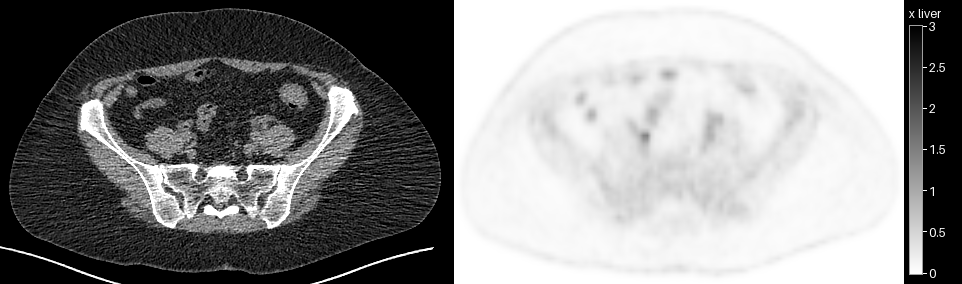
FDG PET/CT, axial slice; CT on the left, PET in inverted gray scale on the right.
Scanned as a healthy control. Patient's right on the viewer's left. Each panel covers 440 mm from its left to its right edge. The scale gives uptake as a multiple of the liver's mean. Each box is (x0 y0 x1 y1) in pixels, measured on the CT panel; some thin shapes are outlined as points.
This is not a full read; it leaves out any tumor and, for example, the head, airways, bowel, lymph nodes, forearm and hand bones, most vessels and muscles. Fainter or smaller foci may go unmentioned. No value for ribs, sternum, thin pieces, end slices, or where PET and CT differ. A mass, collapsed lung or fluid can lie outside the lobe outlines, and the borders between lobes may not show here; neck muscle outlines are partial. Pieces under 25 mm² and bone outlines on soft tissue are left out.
The slice passes through the pelvis.
Right iliac artery at (177 123 185 130). Left iliac vein: (251 131 260 144). The right iliac vein is at (183 131 191 142). Left deep back muscles, (224 215 257 231), mean uptake 0.2 times the liver's. Right deep back muscles, (186 214 216 231), mean uptake 0.2 times the liver's. The left gluteus maximus is at (295 197 319 216). Right gluteus maximus at (120 198 151 222). The left gluteus medius is at outline 355,115 360,120 359,134 344,164 313,194 297,201 295,192 301,178, mean uptake 0.3 times the liver's. Right gluteus medius, outline 84,134 94,138 137,175 147,191 147,202 138,202 95,165 81,144 81,135, mean uptake 0.2 times the liver's. Left psoas (260 125 293 154): mean uptake 0.3 times the liver's. Left iliacus outline 326,105 330,119 324,136 310,153 291,162 288,155 314,133: mean uptake 0.2 times the liver's. Right psoas (148 128 183 154): mean uptake 0.3 times the liver's. Right iliacus: outline 115,135 132,148 150,154 154,158 153,162 146,162 127,153 121,147. Left ilium, outline 332,85 351,92 357,113 297,178 287,216 269,228 260,214 269,195 277,190 278,166 299,163 320,144 331,119 328,92, mean uptake 0.5 times the liver's. The right ilium is at outline 94,98 102,101 103,122 119,147 141,163 160,166 162,190 173,195 183,214 174,227 157,221 140,174 116,151 88,131 81,130 81,108, mean uptake 0.5 times the liver's. Sacrum, (161 163 277 217) and (204 205 237 217), mean uptake 0.5 times the liver's.